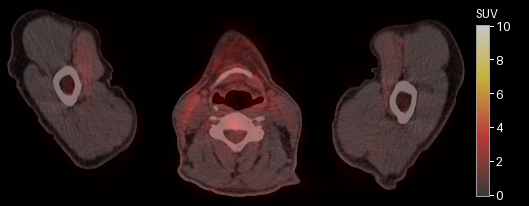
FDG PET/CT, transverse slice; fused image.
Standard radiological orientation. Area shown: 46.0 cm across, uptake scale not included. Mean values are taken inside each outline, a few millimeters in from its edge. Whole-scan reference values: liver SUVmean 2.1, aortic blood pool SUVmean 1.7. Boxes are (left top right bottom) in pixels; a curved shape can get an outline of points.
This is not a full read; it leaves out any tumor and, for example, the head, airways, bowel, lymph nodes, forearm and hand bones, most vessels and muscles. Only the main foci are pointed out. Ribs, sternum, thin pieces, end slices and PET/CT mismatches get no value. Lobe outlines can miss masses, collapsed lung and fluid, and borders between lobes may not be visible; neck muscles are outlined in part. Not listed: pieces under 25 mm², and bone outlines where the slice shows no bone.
The slice passes through the middle of the neck.
[{"structure": "left humerus", "location": "(390 81 416 123)", "uptake": "SUVmean 0.7"}, {"structure": "right humerus", "location": "(54 66 80 105)", "uptake": "SUVmean 0.8"}, {"structure": "cervical vertebra", "location": "(209 113 264 151)", "uptake": "SUVmean 1.8"}]